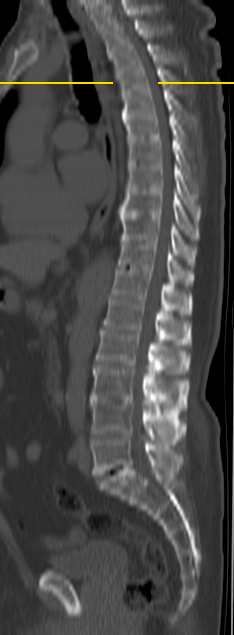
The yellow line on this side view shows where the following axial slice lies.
The slice is at T4.
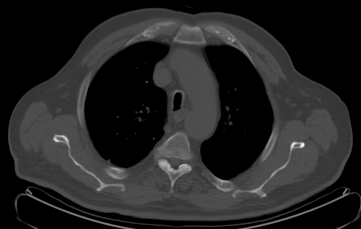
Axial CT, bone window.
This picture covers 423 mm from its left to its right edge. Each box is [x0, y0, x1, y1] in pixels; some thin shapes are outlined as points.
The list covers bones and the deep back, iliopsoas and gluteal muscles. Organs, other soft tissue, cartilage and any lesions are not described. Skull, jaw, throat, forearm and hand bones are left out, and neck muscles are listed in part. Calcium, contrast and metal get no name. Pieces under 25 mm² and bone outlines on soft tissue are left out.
The T4 vertebra is at [162, 133, 190, 159] and outline 159,162 168,164 175,170 187,166 191,169 180,175 171,186 171,180 168,174 159,166. Part of T5: [180, 164, 187, 167] and [160, 160, 167, 163]. Left 2nd rib at [237, 46, 253, 63]. The left 3rd rib is at [261, 127, 276, 161]. Left 4th rib at [212, 176, 232, 191]. The right 2nd rib is at [125, 32, 146, 45]. Right 3rd rib at [77, 75, 89, 125]. The right 4th rib is at [108, 168, 127, 178]. Sternum: [174, 26, 204, 44]. Left scapula at outline 294,141 303,142 304,145 300,148 294,148 285,166 264,184 265,195 261,196 250,191 232,194 235,189 250,190 258,187 287,161 290,145. Right scapula: outline 54,135 67,137 72,157 84,168 105,183 123,184 124,189 109,185 97,190 99,185 97,179 73,161 68,147 62,142 55,141. Left deep back muscles: [177, 175, 201, 193]. Right deep back muscles: [142, 171, 168, 191].